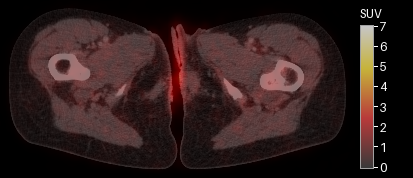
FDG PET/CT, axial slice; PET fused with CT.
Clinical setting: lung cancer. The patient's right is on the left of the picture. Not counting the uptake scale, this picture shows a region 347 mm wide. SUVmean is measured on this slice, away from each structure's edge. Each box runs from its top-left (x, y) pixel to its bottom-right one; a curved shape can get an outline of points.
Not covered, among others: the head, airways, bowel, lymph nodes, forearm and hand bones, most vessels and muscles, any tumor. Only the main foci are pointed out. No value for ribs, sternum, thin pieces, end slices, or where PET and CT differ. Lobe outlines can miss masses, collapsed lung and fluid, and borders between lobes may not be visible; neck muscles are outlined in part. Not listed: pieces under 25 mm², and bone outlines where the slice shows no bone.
Pelvis.
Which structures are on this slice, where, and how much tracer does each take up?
On this slice:
Left gluteus maximus: (216, 102) to (301, 147); SUVmean about 0.6
Right gluteus maximus: (51, 98) to (138, 144); SUVmean about 0.5
Left inferior pubic (ischiopubic) ramus and ischium: (222, 78) to (243, 100)
Right inferior pubic (ischiopubic) ramus and ischium: (115, 84) to (126, 97)
Left femur: (260, 60) to (303, 91); SUVmean about 0.9
Right femur: (48, 53) to (89, 80); SUVmean about 0.8